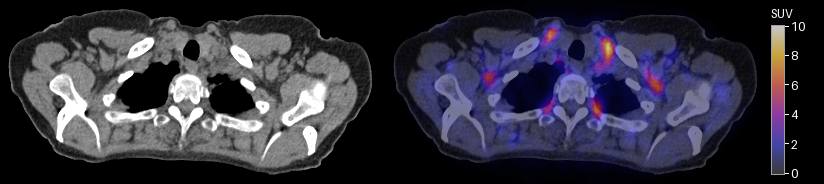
FDG PET/CT, axial view; CT on the left, PET fused with CT on the right.
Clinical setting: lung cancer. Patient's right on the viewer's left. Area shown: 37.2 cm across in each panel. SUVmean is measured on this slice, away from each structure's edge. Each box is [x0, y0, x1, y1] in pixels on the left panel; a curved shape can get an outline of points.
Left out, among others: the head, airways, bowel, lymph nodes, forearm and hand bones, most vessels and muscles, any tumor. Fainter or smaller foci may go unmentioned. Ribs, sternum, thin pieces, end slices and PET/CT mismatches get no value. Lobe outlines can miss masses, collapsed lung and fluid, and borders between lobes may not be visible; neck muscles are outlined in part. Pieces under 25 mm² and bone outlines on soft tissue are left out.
The slice passes through the thoracic inlet.
The upper lobe of the left lung is at [211, 75, 252, 113]. The upper lobe of the right lung is at [119, 62, 178, 110], mean SUV 0.6. Left lobe of the thyroid at [194, 35, 210, 56]. Right lobe of the thyroid: [174, 34, 191, 50]. Left paraspinal muscles [188, 123, 215, 145]: mean SUV 0.8. Right paraspinal muscles [148, 120, 178, 144]: mean SUV 0.7. Left clavicle at [230, 44, 250, 66]. Right clavicle [129, 37, 154, 57]: mean SUV 1.0. The left humerus is at [310, 84, 324, 97]. Left scapula, [282, 90, 323, 154] and [269, 134, 279, 145], mean SUV 0.8. The right scapula is at outline 59,75 70,78 75,91 86,103 83,113 93,121 100,151 94,131 77,116 67,123 62,140 58,140 58,115 64,100 50,88 50,83, mean SUV 0.9. Vertebrae (parts of three levels), [177, 74, 199, 84] and [174, 83, 199, 104] and outline 171,106 179,112 183,119 187,119 191,112 197,109 202,111 190,123 182,135 182,139 182,126 179,120 168,110 and [154, 114, 169, 125] and [202, 119, 215, 130], mean SUV 1.0. Right ribs: [119, 71, 132, 82] and [169, 83, 173, 93] and [103, 94, 113, 105] and [106, 109, 156, 122]. Left ribs at [240, 79, 253, 90] and [202, 88, 207, 95] and [256, 102, 267, 113] and [215, 115, 261, 130].
A focus of increased uptake lies in the lower neck or upper chest, left of the midline, next to the left clavicle, at [208, 36, 230, 72]; SUV up to 9.5 here. There is a focus of increased uptake in the lower neck or upper chest, right of the midline, next to the right clavicle (SUV up to 7.3 here), at [154, 25, 173, 46]. A focus of increased uptake lies in the lower neck or upper chest, left of the midline, next to the upper lobe of the left lung and the spine, at [204, 95, 218, 120]; SUV up to 7.1 here. Focal uptake in the lower neck or upper chest, left of the midline, at [258, 63, 279, 96]: SUV up to 6.6 here. A focus of increased uptake lies in the lower neck or upper chest, right of the midline, at [96, 69, 112, 88]; SUV up to 6.3 here. A focus of increased uptake lies in the lower neck or upper chest, right of the midline, next to the upper lobe of the right lung and the spine, at [156, 97, 170, 114]; SUV up to 4.7 here. Uptake next to a vertebra can come from degenerative change or muscle, though infection, inflammation or a tumor can look alike.